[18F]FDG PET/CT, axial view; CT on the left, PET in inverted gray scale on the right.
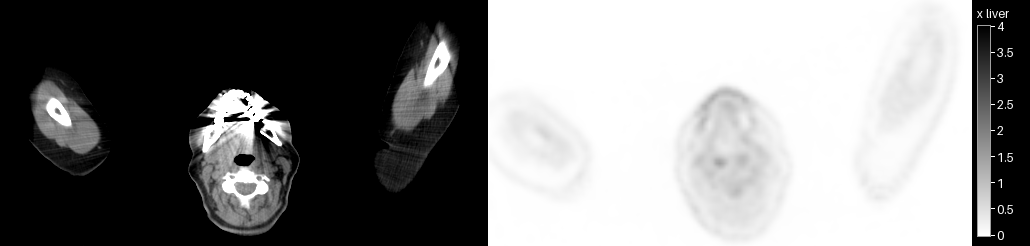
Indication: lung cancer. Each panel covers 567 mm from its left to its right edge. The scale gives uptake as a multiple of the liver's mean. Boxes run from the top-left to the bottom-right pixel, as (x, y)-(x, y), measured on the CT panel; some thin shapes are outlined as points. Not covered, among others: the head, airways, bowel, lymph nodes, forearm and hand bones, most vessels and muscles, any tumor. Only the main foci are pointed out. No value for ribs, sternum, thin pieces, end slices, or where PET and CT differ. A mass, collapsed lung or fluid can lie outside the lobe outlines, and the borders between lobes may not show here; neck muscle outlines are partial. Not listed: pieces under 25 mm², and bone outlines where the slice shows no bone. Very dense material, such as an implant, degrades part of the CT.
Level of the middle cervical spine.
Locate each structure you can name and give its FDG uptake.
[{"structure": "left humerus", "location": "(425, 43)-(448, 84)", "uptake": "about 0.2 x liver"}, {"structure": "right humerus", "location": "(47, 98)-(70, 125)", "uptake": "about 0.2 x liver"}, {"structure": "cervical vertebrae (parts of two levels)", "location": "outline (239, 171) (261, 174) (268, 179) (257, 175) (257, 182) (237, 180) (232, 184) (241, 197) (248, 199) (245, 205) (241, 204) (235, 193) (223, 188) (226, 180) (224, 176) and (256, 182)-(267, 192) and (255, 190)-(262, 193)"}]